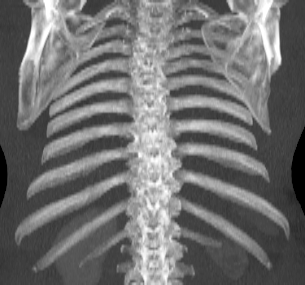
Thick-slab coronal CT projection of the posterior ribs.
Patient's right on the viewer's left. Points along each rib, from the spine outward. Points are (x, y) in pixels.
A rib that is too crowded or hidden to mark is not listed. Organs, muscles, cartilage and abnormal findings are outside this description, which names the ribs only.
Right 1st rib: (127, 5) (106, 9)
Right 2nd rib: (127, 16) (106, 18)
Right 3rd rib: (125, 31) (104, 33)
Right 4th rib: (123, 48) (102, 49)
Right 5th rib: (120, 64) (98, 68) (77, 78)
Right 6th rib: (118, 84) (97, 87) (77, 95)
Right 7th rib: (119, 105) (98, 108) (78, 114)
Right 8th rib: (121, 129) (101, 130) (81, 137)
Right 9th rib: (124, 153) (103, 156) (83, 166)
Right 10th rib: (124, 176) (103, 186) (82, 198)
Right 11th rib: (123, 205) (102, 218) (82, 233)
Right 12th rib: (123, 233) (103, 246) (83, 259)
Left 1st rib: (185, 5) (206, 8)
Left 2nd rib: (185, 18)
Left 3rd rib: (183, 34)
Left 4th rib: (180, 50) (201, 49)
Left 5th rib: (178, 65) (199, 63) (218, 71)
Left 6th rib: (177, 82) (197, 79) (218, 85)
Left 7th rib: (177, 102) (198, 100) (219, 104)
Left 8th rib: (179, 125) (200, 124) (221, 129)
Left 9th rib: (182, 148) (203, 149) (224, 156)
Left 10th rib: (182, 175) (203, 181) (224, 190)
Left 11th rib: (182, 203) (202, 213) (223, 226)
Left 12th rib: (182, 231) (203, 239)